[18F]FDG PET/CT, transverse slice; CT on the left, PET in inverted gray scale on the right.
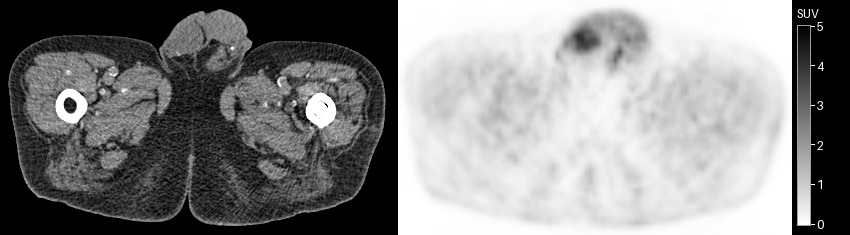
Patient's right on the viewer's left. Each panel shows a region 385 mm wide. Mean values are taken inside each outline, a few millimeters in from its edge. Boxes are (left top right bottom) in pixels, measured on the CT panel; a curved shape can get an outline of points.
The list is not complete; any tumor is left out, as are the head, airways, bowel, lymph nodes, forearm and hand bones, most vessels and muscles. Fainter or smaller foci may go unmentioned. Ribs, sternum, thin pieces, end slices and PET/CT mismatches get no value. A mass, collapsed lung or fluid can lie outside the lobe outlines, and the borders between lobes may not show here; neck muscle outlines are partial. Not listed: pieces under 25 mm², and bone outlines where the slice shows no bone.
Level of the upper thighs, below the pelvic bones.
| Structure | Location | Uptake |
|---|---|---|
| left gluteus maximus | (271 168 327 198) | SUVmean about 0.6 |
| right gluteus maximus | (54 148 93 187) | SUVmean about 0.6 |
| left femur | (306 92 335 127) | SUVmean about 0.9 |
| right femur | (55 88 86 122) | SUVmean about 0.6 |